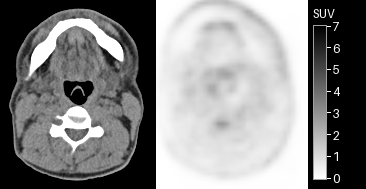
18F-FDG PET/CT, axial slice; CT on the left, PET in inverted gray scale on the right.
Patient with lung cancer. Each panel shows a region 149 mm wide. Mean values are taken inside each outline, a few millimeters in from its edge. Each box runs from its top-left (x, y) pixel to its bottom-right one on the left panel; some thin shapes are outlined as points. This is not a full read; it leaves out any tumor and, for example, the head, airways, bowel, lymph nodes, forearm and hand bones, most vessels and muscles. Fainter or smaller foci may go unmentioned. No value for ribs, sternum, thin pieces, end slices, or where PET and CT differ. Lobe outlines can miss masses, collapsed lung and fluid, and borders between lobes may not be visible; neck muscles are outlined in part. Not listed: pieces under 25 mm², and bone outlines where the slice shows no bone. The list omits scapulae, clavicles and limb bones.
Level of the middle cervical spine.
Cervical vertebrae (parts of two levels): (66, 107) to (85, 116) and outline (65, 114) (76, 125) (81, 125) (88, 117) (88, 127) (99, 126) (101, 135) (88, 136) (73, 150) (73, 146) (62, 136) (53, 136) (50, 133) (51, 126) (62, 125) (62, 119) (57, 117).